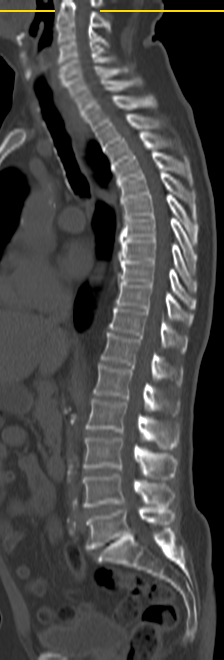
The yellow line on this side view shows where the following axial slice lies.
The line crosses the C2 vertebral body.
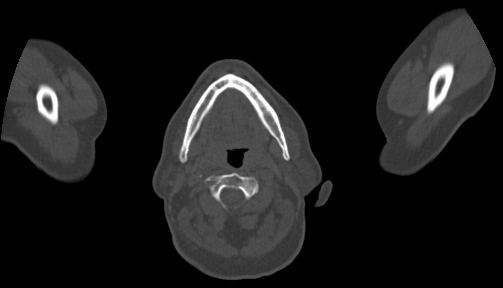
Axial CT, bone window.
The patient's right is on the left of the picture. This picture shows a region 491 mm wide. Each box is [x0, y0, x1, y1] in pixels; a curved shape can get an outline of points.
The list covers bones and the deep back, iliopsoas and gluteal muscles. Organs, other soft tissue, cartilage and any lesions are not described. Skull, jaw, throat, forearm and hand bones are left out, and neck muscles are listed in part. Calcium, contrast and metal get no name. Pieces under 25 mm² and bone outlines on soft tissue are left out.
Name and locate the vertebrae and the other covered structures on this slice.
| Structure | Location |
|---|---|
| C2 vertebra | [206, 172, 257, 200] |
| left humerus | [427, 60, 454, 112] |
| right humerus | [36, 83, 58, 124] |